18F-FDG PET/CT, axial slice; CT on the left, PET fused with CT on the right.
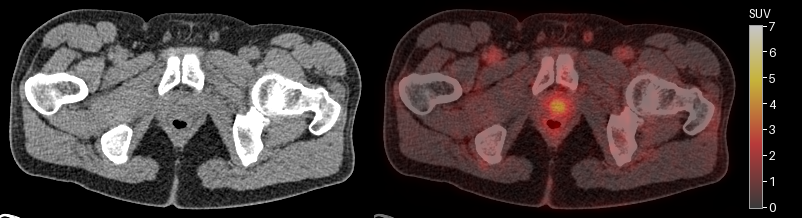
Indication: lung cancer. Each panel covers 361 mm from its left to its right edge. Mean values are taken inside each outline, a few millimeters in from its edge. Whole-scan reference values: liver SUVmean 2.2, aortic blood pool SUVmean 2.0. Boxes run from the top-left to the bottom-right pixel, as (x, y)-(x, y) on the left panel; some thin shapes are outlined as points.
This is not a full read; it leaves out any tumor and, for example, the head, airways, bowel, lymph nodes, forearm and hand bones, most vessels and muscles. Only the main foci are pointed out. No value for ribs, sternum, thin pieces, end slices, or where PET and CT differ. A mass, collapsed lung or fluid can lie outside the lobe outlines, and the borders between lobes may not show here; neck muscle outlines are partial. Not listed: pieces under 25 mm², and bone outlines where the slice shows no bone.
Pelvic level.
Left femoral artery: (251, 48)-(259, 57). Left femoral vein at (239, 48)-(250, 57). The left gluteus maximus is at (200, 134)-(341, 188), SUVmean 0.5. Right gluteus maximus, outline (28, 114) (33, 114) (48, 128) (67, 135) (105, 162) (122, 166) (134, 160) (145, 160) (153, 163) (155, 174) (144, 181) (123, 181) (87, 168) (43, 159) (32, 153) (26, 142) (25, 118), SUVmean 0.5. Left iliopsoas (263, 49)-(304, 80): SUVmean 0.6. The right iliopsoas is at (77, 57)-(104, 77), SUVmean 0.4. Left ischium (233, 108)-(268, 165): SUVmean 1.0. Left pubic body (181, 53)-(203, 90): SUVmean 1.3. Right ischium (101, 125)-(131, 162): SUVmean 0.9. Right pubic body (158, 56)-(179, 95): SUVmean 1.1. Left femur (252, 73)-(340, 133): SUVmean 0.6. Right femur, (25, 73)-(87, 114), SUVmean 0.3.
Further areas of uptake in the abdomen or pelvis: (181, 104)-(187, 109); peak SUV 4.2 in this picture.